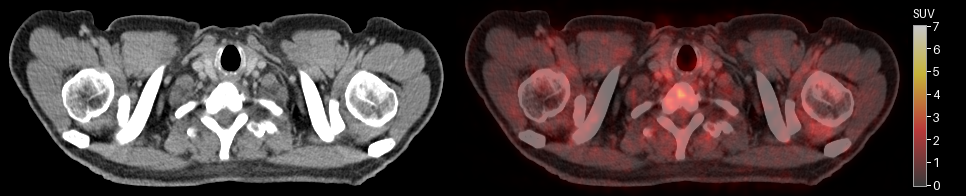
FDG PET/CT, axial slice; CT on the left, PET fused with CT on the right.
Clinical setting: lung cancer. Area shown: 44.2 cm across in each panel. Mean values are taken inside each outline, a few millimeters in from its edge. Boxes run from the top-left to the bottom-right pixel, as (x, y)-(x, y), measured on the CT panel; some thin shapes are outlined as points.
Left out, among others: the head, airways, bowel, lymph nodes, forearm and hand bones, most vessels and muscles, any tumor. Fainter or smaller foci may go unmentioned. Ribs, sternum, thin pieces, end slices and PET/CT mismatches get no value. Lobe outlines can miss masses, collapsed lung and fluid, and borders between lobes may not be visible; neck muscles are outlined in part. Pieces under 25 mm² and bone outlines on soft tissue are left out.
Lower neck and top of the chest.
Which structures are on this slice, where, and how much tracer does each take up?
| Structure | Location | Uptake |
|---|---|---|
| left thyroid lobe | (246, 57)-(256, 74) | - |
| right thyroid lobe | (205, 59)-(215, 79) | - |
| left deep back muscles | (233, 132)-(260, 157) | SUVmean 1.2 |
| right deep back muscles | (193, 130)-(218, 155) | SUVmean 1.2 |
| left clavicle | outline (300, 71) (314, 85) (329, 128) (336, 137) (333, 141) (324, 140) (313, 125) | SUVmean 0.6 |
| right clavicle | outline (161, 66) (162, 75) (142, 128) (133, 138) (118, 143) (115, 139) (117, 130) (127, 124) (149, 79) | SUVmean 0.8 |
| left humerus | (346, 71)-(397, 126) | SUVmean 1.1 |
| right humerus | (62, 68)-(113, 122) | SUVmean 0.9 |
| left scapula | outline (332, 100) (338, 103) (339, 114) (347, 127) (355, 122) (360, 126) (347, 128) (337, 137) (328, 122) and (368, 138)-(394, 156) | SUVmean 0.7 |
| right scapula | (118, 96)-(130, 128) and (63, 129)-(88, 147) | SUVmean 0.7 |
| vertebrae (parts of three levels) | (218, 84)-(232, 87) and (205, 87)-(241, 112) and outline (244, 115) (246, 120) (234, 133) (227, 147) (227, 157) (221, 157) (222, 144) (218, 133) (201, 118) (206, 116) (214, 119) (219, 127) (229, 128) (236, 118) and (247, 122)-(263, 137) and (187, 128)-(194, 135) | SUVmean 2.2 |
| right rib | (176, 103)-(194, 117) | - |
| left ribs | (261, 102)-(281, 114) and (261, 122)-(276, 131) | - |